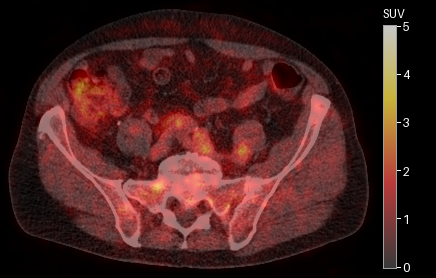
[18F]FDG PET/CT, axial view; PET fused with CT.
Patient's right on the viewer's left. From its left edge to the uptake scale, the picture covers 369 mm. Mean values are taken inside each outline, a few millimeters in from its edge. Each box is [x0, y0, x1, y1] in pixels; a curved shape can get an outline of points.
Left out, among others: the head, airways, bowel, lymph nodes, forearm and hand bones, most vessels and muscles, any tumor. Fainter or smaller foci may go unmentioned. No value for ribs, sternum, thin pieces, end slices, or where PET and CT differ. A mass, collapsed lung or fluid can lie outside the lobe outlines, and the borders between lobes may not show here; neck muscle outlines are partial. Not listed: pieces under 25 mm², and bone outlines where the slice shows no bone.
Pelvic level.
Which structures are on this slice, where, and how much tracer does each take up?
| Structure | Location | Uptake |
|---|---|---|
| left common iliac artery | [194, 128, 210, 142] | - |
| left iliac artery | [232, 151, 245, 161] | - |
| right common iliac artery | [163, 116, 197, 132] | SUVmean about 1.8 |
| left iliac vein | [180, 134, 225, 161] | SUVmean about 2.0 |
| right iliac vein | [149, 136, 170, 159] | SUVmean about 1.4 |
| left deep back muscles | [191, 231, 223, 250] | SUVmean about 0.9 |
| right deep back muscles | [143, 223, 177, 249] | SUVmean about 1.0 |
| left gluteus maximus | [252, 205, 330, 249] | SUVmean about 0.7 |
| right gluteus maximus | [72, 216, 114, 241] | SUVmean about 0.7 |
| left gluteus medius | [264, 120, 343, 218] | SUVmean about 0.9 |
| right gluteus medius | [37, 140, 111, 218] | SUVmean about 0.8 |
| left gluteus minimus | [303, 148, 316, 164] | - |
| left iliacus | outline 303,103 310,108 310,119 302,141 277,169 260,175 255,168 267,158 272,146 291,130 | SUVmean about 0.8 |
| left psoas | [234, 120, 265, 156] | SUVmean about 1.3 |
| right psoas | [118, 120, 150, 155] | SUVmean about 0.8 |
| right iliacus | outline 72,133 81,145 114,163 119,172 116,175 103,175 90,167 74,149 70,139 | SUVmean about 0.9 |
| left ilium | outline 314,94 330,100 330,104 310,150 279,180 257,217 251,238 239,249 231,249 229,222 235,208 249,192 252,177 268,179 288,164 308,130 | SUVmean about 1.3 |
| right ilium | outline 55,105 62,106 66,135 74,155 98,176 120,180 123,195 139,213 139,246 124,241 115,226 114,211 106,197 61,152 54,140 40,130 41,117 | SUVmean about 1.2 |
| sacrum | [123, 173, 248, 244] | SUVmean about 1.6 |
| vertebra | [160, 153, 217, 169] | SUVmean about 1.1 |